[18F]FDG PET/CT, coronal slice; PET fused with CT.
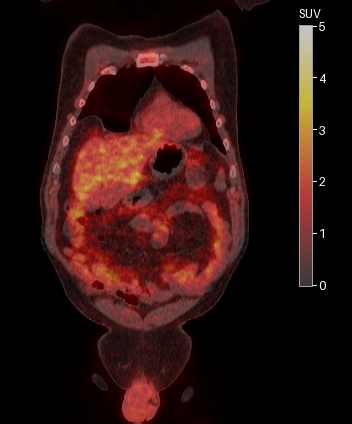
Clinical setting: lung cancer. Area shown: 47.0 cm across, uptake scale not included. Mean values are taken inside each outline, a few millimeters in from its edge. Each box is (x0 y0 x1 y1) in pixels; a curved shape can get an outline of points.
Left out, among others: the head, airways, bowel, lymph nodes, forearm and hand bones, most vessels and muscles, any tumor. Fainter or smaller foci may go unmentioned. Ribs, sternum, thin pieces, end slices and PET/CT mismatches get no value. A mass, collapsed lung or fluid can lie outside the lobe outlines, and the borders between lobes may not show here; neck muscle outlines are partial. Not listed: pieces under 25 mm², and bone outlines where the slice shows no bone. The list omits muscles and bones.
The plane lies in the front part of the trunk.
| Structure | Location | Uptake |
|---|---|---|
| liver | (73 137 165 209) | mean SUV 2.1 |
| middle lobe of the right lung | (79 96 139 130) | mean SUV 0.3 |
| upper lobe of the left lung | outline 160,68 174,68 194,77 205,94 210,115 214,122 214,130 224,151 221,151 217,144 212,142 210,131 206,124 203,123 201,116 187,106 183,100 167,91 157,80 156,69 | mean SUV 0.3 |
| upper lobe of the right lung | (91 68 153 95) | mean SUV 0.3 |
| spleen | (215 169 224 190) | - |
| stomach with its contents | (149 143 186 179) and (123 186 153 209) | mean SUV 0.5 |
| heart muscle | (173 109 200 138) | - |
| left ventricle | (180 114 197 134) | mean SUV 1.5 |
| right ventricle | (138 94 183 140) | mean SUV 1.5 |